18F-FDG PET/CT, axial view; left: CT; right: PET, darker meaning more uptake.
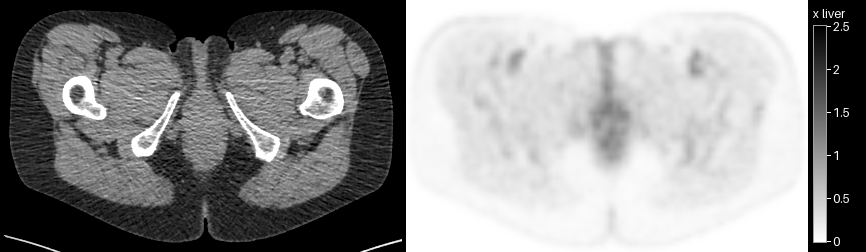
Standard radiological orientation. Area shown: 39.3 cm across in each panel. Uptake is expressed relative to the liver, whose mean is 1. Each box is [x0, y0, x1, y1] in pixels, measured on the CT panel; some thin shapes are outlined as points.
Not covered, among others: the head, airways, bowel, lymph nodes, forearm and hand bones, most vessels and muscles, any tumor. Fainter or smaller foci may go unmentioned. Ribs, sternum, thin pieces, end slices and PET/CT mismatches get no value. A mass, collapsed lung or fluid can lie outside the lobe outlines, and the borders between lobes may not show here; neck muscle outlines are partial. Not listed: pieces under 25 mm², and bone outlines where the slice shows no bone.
Pelvic level.
[{"structure": "left gluteus maximus", "location": "[243, 125, 349, 206]", "uptake": "mean uptake 0.2 times the liver's"}, {"structure": "right gluteus maximus", "location": "[55, 128, 172, 204]", "uptake": "mean uptake 0.2 times the liver's"}, {"structure": "left iliopsoas", "location": "[301, 76, 308, 86]"}, {"structure": "left inferior pubic (ischiopubic) ramus and ischium", "location": "outline 226,91 232,94 238,109 252,124 277,136 278,149 271,160 256,157 255,145 239,126", "uptake": "mean uptake 0.3 times the liver's"}, {"structure": "right inferior pubic (ischiopubic) ramus and ischium", "location": "outline 175,91 180,93 154,150 148,157 136,157 132,139 163,115", "uptake": "mean uptake 0.3 times the liver's"}, {"structure": "left femur", "location": "[300, 78, 343, 119]", "uptake": "mean uptake 0.3 times the liver's"}, {"structure": "right femur", "location": "[63, 75, 105, 119]", "uptake": "mean uptake 0.4 times the liver's"}]